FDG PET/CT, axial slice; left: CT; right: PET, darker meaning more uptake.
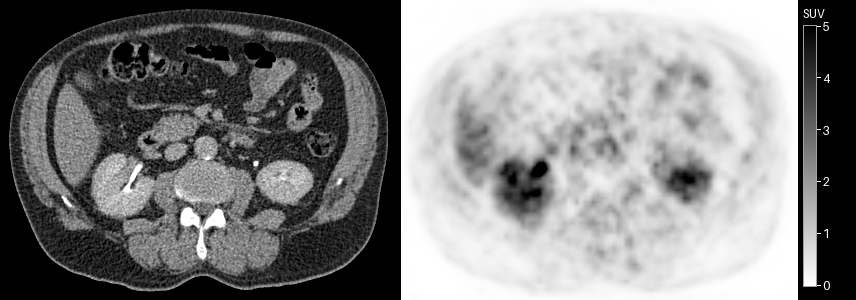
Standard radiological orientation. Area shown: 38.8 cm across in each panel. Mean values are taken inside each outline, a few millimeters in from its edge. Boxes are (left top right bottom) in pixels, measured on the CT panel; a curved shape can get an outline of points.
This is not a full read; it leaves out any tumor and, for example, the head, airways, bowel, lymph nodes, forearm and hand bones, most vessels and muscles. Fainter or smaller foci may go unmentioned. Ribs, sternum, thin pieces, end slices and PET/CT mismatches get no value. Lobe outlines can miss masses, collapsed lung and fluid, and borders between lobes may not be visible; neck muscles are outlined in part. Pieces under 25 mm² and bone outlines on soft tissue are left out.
Abdominal level.
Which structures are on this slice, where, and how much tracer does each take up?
The gallbladder is at (75 72 92 89). Left kidney, (257 159 313 203), mean SUV 3.3. The right kidney is at (92 153 154 215), mean SUV 3.6. Liver, (53 84 99 185), mean SUV 2.3. Pancreas (155 115 200 140): mean SUV 1.8. Aorta, (193 136 217 158), mean SUV 2.4. The IVC is at (164 142 186 160), mean SUV 2.4. The left paraspinal muscles are at (210 222 274 269), mean SUV 0.9. Right paraspinal muscles, (132 224 194 269), mean SUV 0.7. The left psoas muscle is at (233 170 251 211), mean SUV 1.0. The right psoas muscle is at (155 173 174 209), mean SUV 0.9. Vertebrae (parts of two levels) at (180 207 191 225) and (215 209 225 226) and (184 213 197 225) and (206 215 220 226) and (197 233 205 257). The right rib is at (62 196 76 215).
Increased uptake in or close to the left kidney lies at (270 171 294 185); peak above the display maximum of SUV 5. Increased uptake in or close to the right kidney lies at (100 164 116 187), (116 187 140 204) and (127 161 146 180); highest among them: peak above the display maximum of SUV 5.